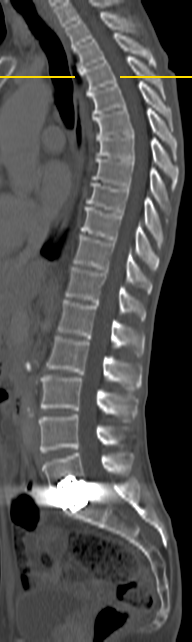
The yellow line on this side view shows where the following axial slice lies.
Level: T4.
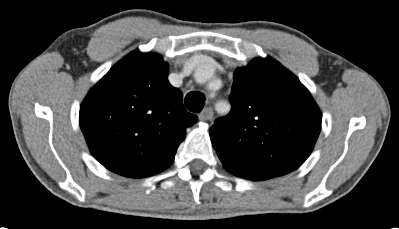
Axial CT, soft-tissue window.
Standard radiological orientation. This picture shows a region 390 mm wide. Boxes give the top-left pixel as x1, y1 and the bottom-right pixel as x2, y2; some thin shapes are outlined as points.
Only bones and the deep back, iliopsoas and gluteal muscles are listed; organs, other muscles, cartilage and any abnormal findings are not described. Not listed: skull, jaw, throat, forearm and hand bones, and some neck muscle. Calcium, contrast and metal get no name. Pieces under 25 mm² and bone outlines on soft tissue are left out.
T4 vertebra at x1=180 y1=123 x2=213 y2=164 and x1=189 y1=182 x2=202 y2=201 and x1=203 y1=177 x2=210 y2=181. Part of T5: x1=217 y1=182 x2=230 y2=190 and x1=179 y1=169 x2=190 y2=177 and x1=202 y1=169 x2=212 y2=177 and x1=162 y1=182 x2=170 y2=185. Left 2nd rib: x1=299 y1=74 x2=315 y2=93. Left 3rd rib: x1=322 y1=114 x2=330 y2=136. Left 4th rib at x1=299 y1=152 x2=318 y2=176. Left 5th rib: x1=234 y1=179 x2=253 y2=190 and x1=213 y1=161 x2=227 y2=178. Right 2nd rib: x1=91 y1=63 x2=110 y2=82. The right 3rd rib is at x1=71 y1=103 x2=78 y2=130. The right 4th rib is at x1=83 y1=154 x2=108 y2=177. The right 5th rib is at x1=143 y1=156 x2=180 y2=191. The sternum is at x1=170 y1=31 x2=240 y2=56. Left scapula at outline 362,116 365,119 364,126 351,133 345,154 325,180 325,188 329,193 306,205 306,196 320,184 342,155 350,120. Right scapula: outline 35,104 48,107 51,111 52,146 73,181 82,189 83,199 61,186 67,177 66,171 50,146 49,123 35,113. Left deep back muscles: x1=202 y1=185 x2=233 y2=204. The right deep back muscles are at x1=157 y1=183 x2=192 y2=204.